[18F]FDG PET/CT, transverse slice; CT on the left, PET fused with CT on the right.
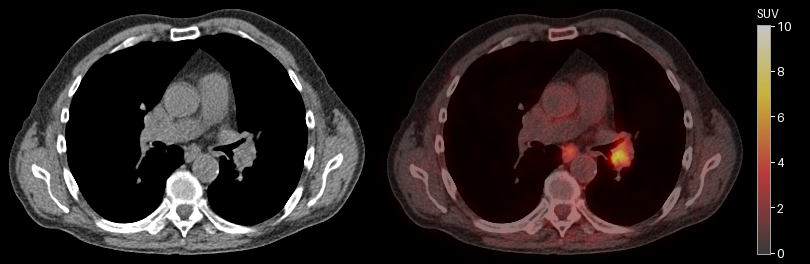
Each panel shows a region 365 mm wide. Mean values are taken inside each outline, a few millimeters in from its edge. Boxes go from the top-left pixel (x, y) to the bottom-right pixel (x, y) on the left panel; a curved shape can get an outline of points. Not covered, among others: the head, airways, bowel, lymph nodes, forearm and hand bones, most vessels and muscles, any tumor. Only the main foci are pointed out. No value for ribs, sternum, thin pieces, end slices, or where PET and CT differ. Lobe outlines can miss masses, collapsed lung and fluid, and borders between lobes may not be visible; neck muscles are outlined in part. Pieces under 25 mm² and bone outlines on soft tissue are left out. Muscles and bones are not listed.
Thoracic level.
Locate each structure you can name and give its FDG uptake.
Left lower lobe, (208, 152) to (304, 224), SUVmean about 0.4. Right lower lobe, (68, 144) to (182, 221), SUVmean about 0.4. Left upper lobe (197, 35) to (307, 155): SUVmean about 0.3. Right upper lobe (66, 41) to (196, 155): SUVmean about 0.3. Aorta (163, 84) to (198, 115) and (193, 155) to (219, 183): SUVmean about 1.3. Pulmonary artery (142, 73) to (229, 141) and (240, 144) to (255, 166): SUVmean about 1.1 outside the focus.
A focus of increased uptake lies at the edge of the pulmonary artery, at (229, 135) to (250, 167); peak SUV 7.3 in this picture. Focal uptake in the chest, near the midline, next to the right lower lobe and the aorta, at (184, 144) to (197, 159): peak SUV 4.9 in this picture.